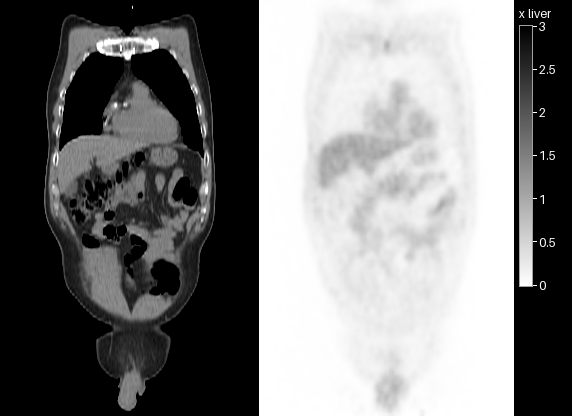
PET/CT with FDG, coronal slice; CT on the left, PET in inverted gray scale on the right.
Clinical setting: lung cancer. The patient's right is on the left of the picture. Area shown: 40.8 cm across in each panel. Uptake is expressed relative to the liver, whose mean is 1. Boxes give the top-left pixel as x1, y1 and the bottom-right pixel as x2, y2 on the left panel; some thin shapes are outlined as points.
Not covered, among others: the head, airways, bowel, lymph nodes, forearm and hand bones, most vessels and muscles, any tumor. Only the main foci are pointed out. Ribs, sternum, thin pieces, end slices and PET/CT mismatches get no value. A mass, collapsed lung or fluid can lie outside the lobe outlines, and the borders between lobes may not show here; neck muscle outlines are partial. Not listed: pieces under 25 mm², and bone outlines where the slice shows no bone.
The plane lies in the front part of the trunk.
The gallbladder is at x1=64 y1=178 x2=76 y2=196. The liver is at x1=58 y1=134 x2=146 y2=193, mean uptake on this slice 0.9 times the whole liver's mean. The lower lobe of the left lung is at x1=199 y1=147 x2=202 y2=155. The middle lobe of the right lung is at x1=60 y1=91 x2=109 y2=146, about 0.2 x liver. The upper lobe of the left lung is at x1=132 y1=50 x2=201 y2=149, about 0.1 x liver. Upper lobe of the right lung, x1=67 y1=53 x2=122 y2=93, about 0.1 x liver. Stomach with its contents x1=150 y1=147 x2=176 y2=165 and x1=103 y1=163 x2=117 y2=174: about 0.6 x liver. Heart muscle, outline 154,103 157,103 158,106 165,106 178,122 179,133 177,140 174,140 173,143 156,143 155,140 150,140 142,130 141,116 145,109 148,106 153,106, about 0.5 x liver. Right atrium: x1=103 y1=97 x2=118 y2=130. Left ventricle, x1=149 y1=113 x2=174 y2=140, about 0.7 x liver. The right ventricle is at x1=114 y1=84 x2=154 y2=143, about 0.7 x liver. Pulmonary artery: x1=138 y1=84 x2=142 y2=87. Sternum at x1=109 y1=38 x2=144 y2=58. The right ribs are at x1=84 y1=53 x2=88 y2=58 and x1=70 y1=72 x2=74 y2=80 and x1=60 y1=91 x2=65 y2=99 and x1=59 y1=106 x2=62 y2=115 and x1=56 y1=125 x2=60 y2=137 and x1=53 y1=153 x2=58 y2=165. Left ribs at x1=171 y1=50 x2=176 y2=58 and x1=183 y1=72 x2=187 y2=77 and x1=191 y1=88 x2=196 y2=93 and x1=196 y1=106 x2=201 y2=115 and x1=201 y1=125 x2=205 y2=137 and x1=204 y1=153 x2=208 y2=165.